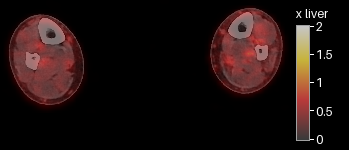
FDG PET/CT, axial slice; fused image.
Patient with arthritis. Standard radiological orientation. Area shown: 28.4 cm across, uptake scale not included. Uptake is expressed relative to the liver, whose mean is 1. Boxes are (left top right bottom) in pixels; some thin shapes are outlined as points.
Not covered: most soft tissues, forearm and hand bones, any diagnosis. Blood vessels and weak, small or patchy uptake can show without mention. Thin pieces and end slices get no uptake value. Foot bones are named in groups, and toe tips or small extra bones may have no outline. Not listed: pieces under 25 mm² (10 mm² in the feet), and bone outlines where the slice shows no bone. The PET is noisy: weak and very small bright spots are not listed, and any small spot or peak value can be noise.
The slice passes through the lower legs.
[{"structure": "left fibula", "location": "(255 44 268 60)"}, {"structure": "right fibula", "location": "(25 52 39 69)"}, {"structure": "left tibia", "location": "(229 10 254 39)", "uptake": "about 0.1 x liver"}, {"structure": "right tibia", "location": "(37 17 64 45)", "uptake": "about 0.1 x liver"}]